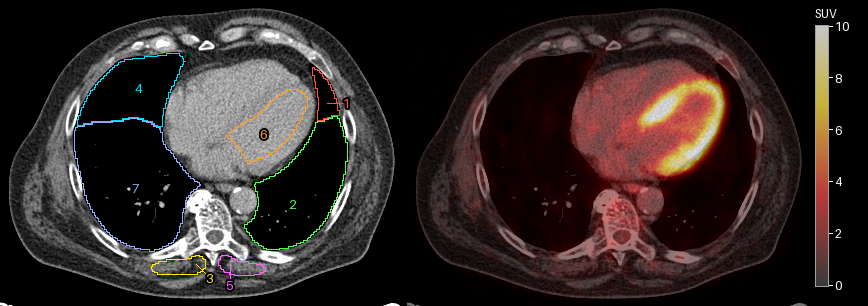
FDG PET/CT, axial slice; CT on the left, PET fused with CT on the right.
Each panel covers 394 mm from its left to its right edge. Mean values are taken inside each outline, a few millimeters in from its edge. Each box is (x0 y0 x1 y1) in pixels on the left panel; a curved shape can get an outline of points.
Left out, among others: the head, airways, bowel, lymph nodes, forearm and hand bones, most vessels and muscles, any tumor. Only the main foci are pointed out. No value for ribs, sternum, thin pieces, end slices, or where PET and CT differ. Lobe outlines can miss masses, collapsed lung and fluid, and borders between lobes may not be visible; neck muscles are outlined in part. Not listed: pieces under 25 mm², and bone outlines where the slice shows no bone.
Thoracic level.
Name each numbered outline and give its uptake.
1: left upper lobe
2: left lower lobe, SUVmean 0.5
3: right deep back muscles, SUVmean 0.9
4: right middle lobe, SUVmean 0.4
5: left deep back muscles, SUVmean 0.8
6: left ventricle, SUVmean 3.4
7: right lower lobe, SUVmean 0.5
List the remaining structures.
Myocardium: outline 294,79 311,90 316,102 310,129 288,157 271,168 254,171 249,168 251,162 276,152 294,134 308,106 308,96 297,88 286,89 226,135 223,124 264,90; SUVmean 9.3
Left atrium: (192 139 248 175); SUVmean 2.0
Right atrium: (166 85 220 154); SUVmean 1.9
Right ventricle: (197 59 296 123); SUVmean 1.9
Aorta: (229 187 256 214); SUVmean 1.6
Sternum: (199 41 213 49)
Vertebrae (parts of two levels): (181 190 246 258) and (206 252 217 263); SUVmean 2.2
Right ribs: (66 99 79 135) and (70 164 82 200) and (92 227 128 257) and outline 188,237 190,237 179,253 170,257 152,257 154,253 160,252 179,240
Left ribs: (318 61 331 78) and (343 112 354 143) and (326 182 350 231) and (258 250 291 262)